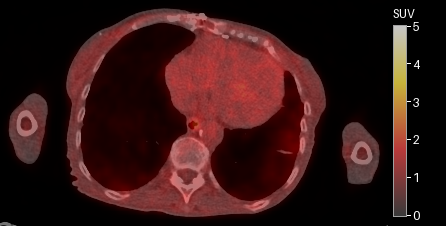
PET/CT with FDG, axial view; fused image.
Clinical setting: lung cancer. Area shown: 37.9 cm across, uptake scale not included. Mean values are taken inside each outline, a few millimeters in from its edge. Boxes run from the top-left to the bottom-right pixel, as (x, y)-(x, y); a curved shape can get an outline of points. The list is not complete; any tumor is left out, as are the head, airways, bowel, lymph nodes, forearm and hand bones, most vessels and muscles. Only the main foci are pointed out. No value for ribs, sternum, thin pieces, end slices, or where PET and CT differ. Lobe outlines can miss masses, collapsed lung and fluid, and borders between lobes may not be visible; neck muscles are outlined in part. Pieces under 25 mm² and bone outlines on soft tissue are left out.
The slice passes through the chest.
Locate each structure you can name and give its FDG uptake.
| Structure | Location | Uptake |
|---|---|---|
| left lower lobe | (212, 123)-(299, 199) | SUVmean 0.5 |
| right lower lobe | (81, 101)-(185, 189) | SUVmean 0.5 |
| right middle lobe | (84, 24)-(193, 122) | SUVmean 0.3 |
| left upper lobe | (267, 72)-(303, 132) | SUVmean 0.8 |
| myocardium | outline (261, 53) (276, 61) (282, 69) (285, 81) (282, 100) (276, 111) (257, 125) (230, 125) (220, 112) (245, 120) (259, 115) (272, 103) (278, 88) (277, 72) (268, 62) (257, 60) (221, 83) (213, 99) (210, 97) (210, 81) (232, 64) | SUVmean 1.3 |
| right atrium | (164, 55)-(208, 108) | SUVmean 1.4 |
| left ventricle | (214, 61)-(277, 119) | SUVmean 1.5 |
| right ventricle | (186, 38)-(260, 82) | SUVmean 1.4 |
| aorta | (200, 121)-(222, 146) | SUVmean 1.4 |
| inferior vena cava | (178, 101)-(196, 111) | - |
| left deep back muscles | (192, 189)-(236, 211) | SUVmean 0.9 |
| right deep back muscles | (137, 186)-(182, 208) | SUVmean 1.0 |
| left humerus | (351, 141)-(371, 164) | SUVmean 0.8 |
| right humerus | (17, 110)-(36, 136) | SUVmean 0.9 |
| sternum | (195, 24)-(213, 29) | - |
| vertebrae (parts of two levels) | (169, 136)-(208, 182) and (172, 180)-(202, 202) | - |
| right ribs | (93, 55)-(103, 71) and (83, 84)-(89, 97) and (78, 107)-(85, 120) and (77, 130)-(80, 145) and (80, 161)-(89, 179) and (104, 190)-(128, 199) | - |
| left ribs | (295, 78)-(300, 91) and (304, 101)-(310, 114) and (301, 118)-(306, 131) and (300, 136)-(305, 151) and (287, 167)-(297, 183) and (208, 171)-(217, 186) and (247, 200)-(269, 209) | - |